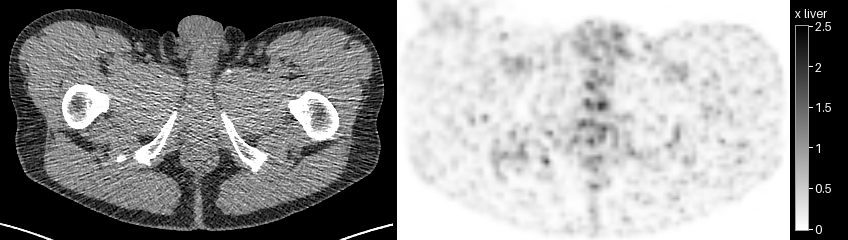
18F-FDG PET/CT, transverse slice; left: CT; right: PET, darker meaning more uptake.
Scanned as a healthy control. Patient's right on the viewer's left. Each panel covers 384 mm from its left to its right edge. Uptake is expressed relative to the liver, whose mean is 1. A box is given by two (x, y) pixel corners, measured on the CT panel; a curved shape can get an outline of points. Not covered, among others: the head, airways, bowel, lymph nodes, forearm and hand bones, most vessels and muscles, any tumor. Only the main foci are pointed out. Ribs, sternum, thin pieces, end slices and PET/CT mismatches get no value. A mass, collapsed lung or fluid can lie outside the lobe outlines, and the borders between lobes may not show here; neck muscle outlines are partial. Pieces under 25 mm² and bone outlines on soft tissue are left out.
The slice passes through the pelvis.
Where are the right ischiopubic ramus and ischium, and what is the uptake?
Outline (173, 111) (177, 111) (174, 124) (160, 151) (149, 165) (139, 164) (133, 155) (158, 136); about 0.5 x liver.
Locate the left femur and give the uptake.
At (289, 91)-(338, 140); about 0.3 x liver.
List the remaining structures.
Right gluteus maximus: (47, 138)-(177, 211); about 0.2 x liver
Left gluteus maximus: (219, 146)-(346, 213); about 0.2 x liver
Right femur: (62, 84)-(108, 129); about 0.3 x liver
Left ischiopubic ramus and ischium: outline (219, 111) (226, 114) (247, 145) (268, 154) (257, 171) (245, 165) (239, 157) (225, 133); about 0.4 x liver